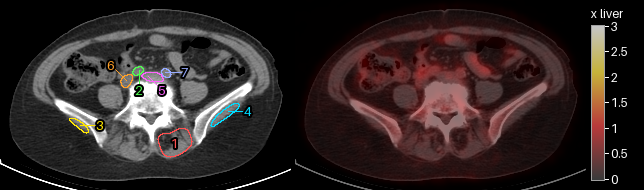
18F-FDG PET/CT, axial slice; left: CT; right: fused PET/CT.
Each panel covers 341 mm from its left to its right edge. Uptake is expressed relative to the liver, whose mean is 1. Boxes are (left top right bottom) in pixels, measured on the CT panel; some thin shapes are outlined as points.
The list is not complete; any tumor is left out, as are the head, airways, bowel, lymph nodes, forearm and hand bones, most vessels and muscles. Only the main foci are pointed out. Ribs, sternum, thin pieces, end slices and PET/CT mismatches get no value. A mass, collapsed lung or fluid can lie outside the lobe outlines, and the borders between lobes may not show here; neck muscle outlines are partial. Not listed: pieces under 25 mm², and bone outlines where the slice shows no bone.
Level of the iliac crests.
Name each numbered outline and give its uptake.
1: left deep back muscles, mean uptake 0.3 times the liver's
2: right iliac artery
3: right gluteus medius
4: left gluteus medius
5: left iliac vein
6: right common iliac vein
7: left common iliac artery
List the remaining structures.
Right deep back muscles: (107 127 149 158); mean uptake 0.3 times the liver's
Left psoas: (180 81 204 102); mean uptake 0.2 times the liver's
Right psoas: (99 86 122 107); mean uptake 0.2 times the liver's
Left ilium: outline 246,83 250,83 250,90 212,116 203,138 198,143 193,132 197,117; mean uptake 0.5 times the liver's
Right ilium: outline 56,100 98,119 105,131 101,144 84,122 61,110 56,105; mean uptake 0.5 times the liver's
Vertebra: (115 86 184 141); mean uptake 0.5 times the liver's